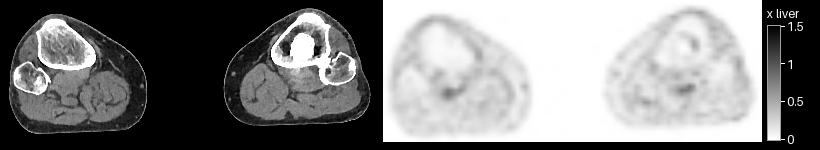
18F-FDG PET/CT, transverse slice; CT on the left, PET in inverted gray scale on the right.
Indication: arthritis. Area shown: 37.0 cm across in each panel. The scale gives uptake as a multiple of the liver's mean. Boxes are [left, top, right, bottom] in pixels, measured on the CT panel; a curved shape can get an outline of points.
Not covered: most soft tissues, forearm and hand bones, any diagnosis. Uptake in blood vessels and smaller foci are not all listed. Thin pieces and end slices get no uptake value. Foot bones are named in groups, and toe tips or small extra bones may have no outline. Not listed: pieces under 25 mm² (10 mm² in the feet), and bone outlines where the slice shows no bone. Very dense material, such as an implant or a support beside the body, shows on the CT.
At or near the knees.
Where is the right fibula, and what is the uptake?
At [14, 62, 50, 93]; mean uptake 0.1 times the liver's.
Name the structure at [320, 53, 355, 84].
Left fibula, mean uptake 0.1 times the liver's.
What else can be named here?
Right tibia: [37, 17, 96, 70]; mean uptake 0.1 times the liver's
Left tibia: [270, 13, 331, 67]; mean uptake 0.1 times the liver's